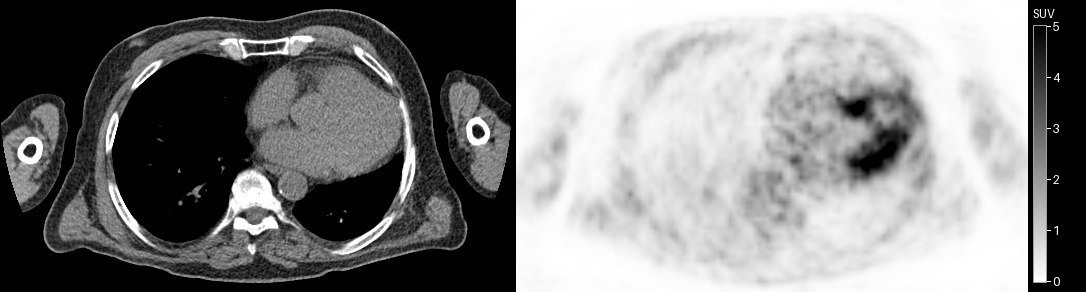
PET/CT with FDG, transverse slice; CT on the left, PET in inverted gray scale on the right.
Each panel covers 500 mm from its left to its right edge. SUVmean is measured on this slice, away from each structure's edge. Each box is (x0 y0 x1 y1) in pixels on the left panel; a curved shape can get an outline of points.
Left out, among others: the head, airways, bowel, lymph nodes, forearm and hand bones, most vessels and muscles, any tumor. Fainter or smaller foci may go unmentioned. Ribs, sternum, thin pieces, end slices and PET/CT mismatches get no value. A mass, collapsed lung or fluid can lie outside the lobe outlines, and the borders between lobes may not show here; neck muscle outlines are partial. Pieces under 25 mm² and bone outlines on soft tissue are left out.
Chest.
[{"structure": "lower lobe of the left lung", "location": "(294 175 394 240)", "uptake": "mean SUV 0.6"}, {"structure": "lower lobe of the right lung", "location": "(114 95 248 242)", "uptake": "mean SUV 0.6"}, {"structure": "middle lobe of the right lung", "location": "(134 55 260 132)", "uptake": "mean SUV 0.4"}, {"structure": "upper lobe of the left lung", "location": "(369 156 402 191)"}, {"structure": "heart muscle", "location": "outline 358,92 382,92 390,96 400,112 399,137 390,152 373,168 351,177 335,177 331,169 353,166 365,160 391,132 392,112 385,103 358,103 340,115 329,114 323,109 326,104", "uptake": "mean SUV 4.0"}, {"structure": "left atrium", "location": "(261 129 330 172)", "uptake": "mean SUV 1.8"}, {"structure": "right atrium", "location": "(249 73 294 129)", "uptake": "mean SUV 1.5"}, {"structure": "left ventricle", "location": "(309 103 391 168)", "uptake": "mean SUV 2.9"}, {"structure": "right ventricle", "location": "(286 66 379 103)", "uptake": "mean SUV 1.5"}, {"structure": "aorta", "location": "(278 172 307 200) and (291 96 314 126)", "uptake": "mean SUV 1.4"}, {"structure": "left paraspinal muscles", "location": "(260 232 307 259)", "uptake": "mean SUV 0.6"}, {"structure": "right paraspinal muscles", "location": "(209 232 248 260)", "uptake": "mean SUV 0.8"}, {"structure": "left humerus", "location": "(466 117 489 145)", "uptake": "mean SUV 1.0"}, {"structure": "right humerus", "location": "(17 137 42 163)", "uptake": "mean SUV 1.0"}, {"structure": "sternum", "location": "(239 38 287 55)"}, {"structure": "vertebrae (parts of two levels)", "location": "(234 175 274 211) and (234 220 277 234) and (249 243 254 252)"}, {"structure": "right ribs", "location": "(132 61 159 88) and (106 113 117 152) and outline 111,186 119,192 123,205 136,221 142,236 154,246 144,242 127,225 112,199 and (213 203 233 234)"}, {"structure": "left ribs", "location": "outline 355,47 371,56 390,76 391,83 386,82 370,65 361,59 355,51 and (400 149 413 200) and (275 201 288 222) and outline 391,217 384,231 367,245 344,254 332,252 342,249"}]